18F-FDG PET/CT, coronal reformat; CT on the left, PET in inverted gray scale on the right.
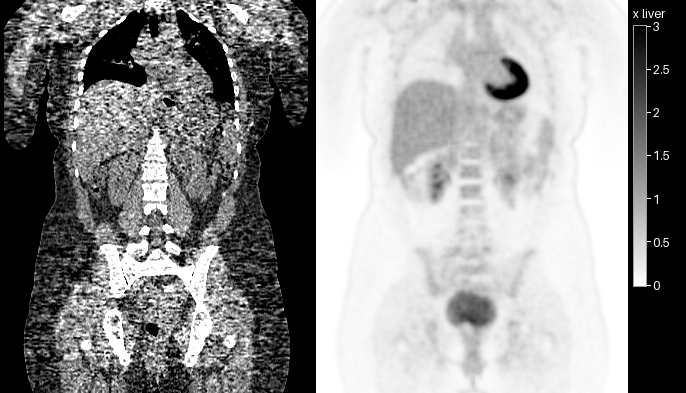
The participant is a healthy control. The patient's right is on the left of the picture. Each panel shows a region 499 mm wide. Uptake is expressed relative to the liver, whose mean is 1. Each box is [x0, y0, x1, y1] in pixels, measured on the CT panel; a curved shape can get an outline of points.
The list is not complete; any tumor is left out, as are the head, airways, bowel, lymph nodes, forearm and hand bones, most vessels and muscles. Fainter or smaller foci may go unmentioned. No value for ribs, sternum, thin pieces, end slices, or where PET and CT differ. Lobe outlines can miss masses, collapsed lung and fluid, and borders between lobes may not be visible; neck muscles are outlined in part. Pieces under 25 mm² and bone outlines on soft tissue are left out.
The plane lies in the middle of the trunk.
On this slice:
Left adrenal: [177, 138, 179, 141]
Left kidney: [174, 147, 205, 197]; about 0.9 x liver
Right kidney: [107, 157, 134, 206]; about 1.2 x liver
Liver: [76, 81, 150, 182]; here 1.0 times the whole liver's mean
Lower lobe of the left lung: [211, 87, 234, 108]; about 0.2 x liver
Lower lobe of the right lung: [83, 66, 144, 91]; about 0.3 x liver
Middle lobe of the right lung: [85, 56, 140, 74]; about 0.3 x liver
Upper lobe of the left lung: [177, 12, 231, 88]; about 0.4 x liver
Upper lobe of the right lung: [89, 13, 145, 56]; about 0.3 x liver
Pancreas: [183, 135, 207, 150]; about 0.6 x liver
Spleen: [219, 120, 235, 163]; about 0.7 x liver
Stomach with its contents: [175, 101, 218, 137]; about 0.7 x liver
Heart muscle: outline 188,62 198,63 210,82 208,91 203,96 195,99 182,99 175,93 178,89 180,92 189,94 190,92 198,91 202,87 202,78 199,73 192,68 185,68 185,63; above the display maximum of 3 x liver
Left atrium: [148, 56, 184, 88]; about 0.9 x liver
Left ventricle: [179, 69, 201, 93]; about 1.6 x liver
Aorta: [161, 114, 174, 143] and [161, 28, 176, 37]; about 0.8 x liver
IVC: [143, 84, 160, 109] and [135, 131, 145, 147]; about 0.8 x liver
Pulmonary artery: [140, 45, 163, 55] and [171, 38, 182, 47]; about 0.8 x liver
Left gluteus maximus: [219, 287, 250, 392]; about 0.2 x liver
Right gluteus maximus: [60, 277, 90, 392]; about 0.2 x liver
Left gluteus medius: [208, 255, 235, 330]; about 0.2 x liver
Right gluteus medius: [79, 252, 107, 332]; about 0.2 x liver
Left gluteus minimus: [214, 314, 221, 323]
Left psoas muscle: [168, 172, 190, 228]; about 0.2 x liver
Right psoas muscle: [120, 173, 140, 232]; about 0.2 x liver
Left iliac bone, acetabulum and ischium: [183, 245, 217, 366]; about 0.5 x liver
Right iliac bone, acetabulum and ischium: [103, 308, 128, 364]; about 0.5 x liver
Right iliac bone: [100, 243, 128, 297]; about 0.6 x liver
Sacrum: [121, 252, 193, 286]; about 0.6 x liver
Left femur: [225, 334, 234, 347]
Right femur: [81, 339, 90, 349]
Left scapula: [225, 3, 247, 22]; about 0.4 x liver
Right scapula: [62, 3, 85, 22]; about 0.4 x liver
Vertebrae (parts of 9 levels): [149, 0, 164, 0] and [151, 3, 161, 11] and [149, 129, 161, 143] and [144, 145, 165, 160] and [141, 163, 166, 179] and [143, 183, 166, 200] and [144, 204, 154, 213] and [157, 204, 166, 213] and [163, 224, 172, 232] and [139, 226, 148, 235] and [165, 238, 180, 253] and [127, 239, 147, 257] and [148, 251, 167, 257]; about 0.8 x liver
Right ribs: [116, 16, 125, 24] and [99, 29, 106, 36] and [85, 45, 90, 52] and [80, 59, 84, 65] and [77, 72, 81, 80] and [79, 87, 82, 94] and [75, 100, 79, 109] and [74, 119, 76, 128] and [72, 142, 74, 150] and [75, 169, 76, 175]
Left ribs: [190, 15, 198, 21] and [208, 26, 215, 31] and [223, 44, 227, 50] and [228, 59, 231, 66] and [230, 72, 235, 80] and [233, 87, 237, 94] and [235, 101, 237, 110] and [235, 119, 238, 128] and [237, 142, 240, 153] and [235, 170, 236, 176]
Further areas of uptake in the abdomen or pelvis: [144, 311, 169, 323]; up to 2.4 x liver.